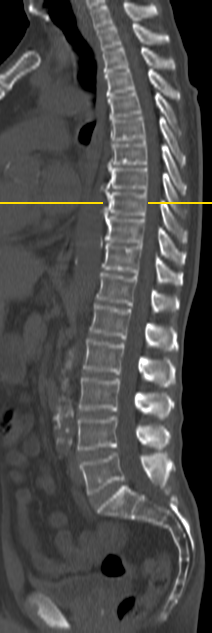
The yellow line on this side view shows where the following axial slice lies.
The line runs through the body of T9.
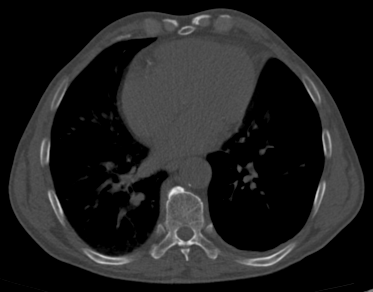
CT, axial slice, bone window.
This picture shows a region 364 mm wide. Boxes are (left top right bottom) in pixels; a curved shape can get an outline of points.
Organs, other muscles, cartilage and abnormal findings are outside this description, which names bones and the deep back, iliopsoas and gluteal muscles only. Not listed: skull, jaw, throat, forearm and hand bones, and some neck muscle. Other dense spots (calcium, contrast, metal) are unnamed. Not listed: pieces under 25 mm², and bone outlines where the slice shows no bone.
On this slice:
- Part of T8: (180 248 188 260)
- T9: (151 185 216 258)
- Left rib 6: (303 78 321 104)
- Left rib 7: (322 130 330 157)
- Left rib 8: (313 182 324 217)
- Left rib 9: outline 293,244 289,252 267,266 253,266 239,263 234,259 234,257 267,258 and (205 224 211 233)
- Right rib 6: (51 81 67 109)
- Right rib 7: (40 139 48 166)
- Right rib 8: (48 190 64 226)
- Right rib 9: (85 248 138 264) and (158 224 164 234)
- Sternum: (178 25 194 34)
- Left paraspinal muscles: (191 250 228 274)
- Right paraspinal muscles: (140 250 182 272)